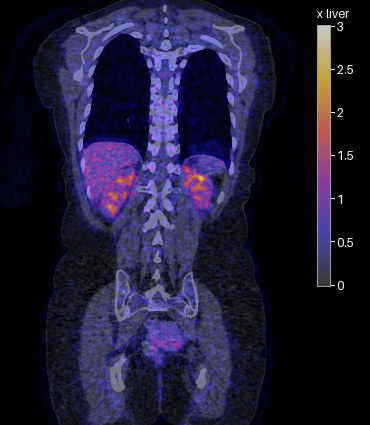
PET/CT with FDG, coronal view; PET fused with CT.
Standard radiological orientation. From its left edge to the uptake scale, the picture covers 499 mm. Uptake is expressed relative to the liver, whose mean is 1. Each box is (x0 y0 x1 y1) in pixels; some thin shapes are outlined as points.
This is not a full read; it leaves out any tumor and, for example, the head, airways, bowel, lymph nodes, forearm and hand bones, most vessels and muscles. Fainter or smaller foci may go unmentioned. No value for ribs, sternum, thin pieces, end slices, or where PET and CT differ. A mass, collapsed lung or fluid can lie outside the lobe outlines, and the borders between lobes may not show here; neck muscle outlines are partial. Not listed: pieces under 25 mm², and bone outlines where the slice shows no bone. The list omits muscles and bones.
The plane lies in the back part of the trunk.
Left kidney (188 171 211 207): mean uptake 1.6 times the liver's. Right kidney, (100 170 134 217), mean uptake 1.4 times the liver's. The liver is at (85 142 139 198), here 0.9 times the whole liver's mean. Left lower lobe, (178 51 230 166), mean uptake 0.2 times the liver's. The right lower lobe is at (83 51 148 157), mean uptake 0.2 times the liver's. Right upper lobe, (99 37 139 63), mean uptake 0.2 times the liver's. The spleen is at (198 157 224 176), mean uptake 0.6 times the liver's.
Increased uptake in or close to the left kidney lies at (197 174 203 179); peak uptake 2.8 times the liver's mean. Increased uptake in or close to the right kidney lies at (107 205 111 207) and (117 179 121 181); brightest of these: peak uptake 2.4 times the liver's mean.